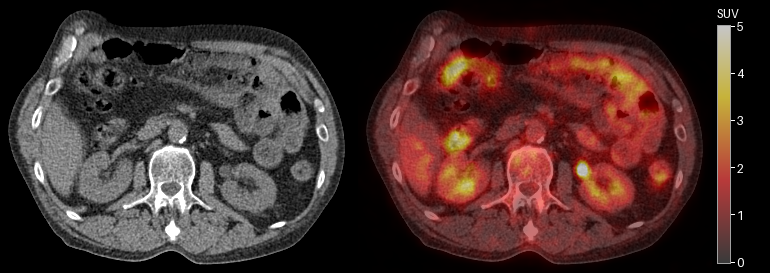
[18F]FDG PET/CT, axial slice; left: CT; right: fused PET/CT.
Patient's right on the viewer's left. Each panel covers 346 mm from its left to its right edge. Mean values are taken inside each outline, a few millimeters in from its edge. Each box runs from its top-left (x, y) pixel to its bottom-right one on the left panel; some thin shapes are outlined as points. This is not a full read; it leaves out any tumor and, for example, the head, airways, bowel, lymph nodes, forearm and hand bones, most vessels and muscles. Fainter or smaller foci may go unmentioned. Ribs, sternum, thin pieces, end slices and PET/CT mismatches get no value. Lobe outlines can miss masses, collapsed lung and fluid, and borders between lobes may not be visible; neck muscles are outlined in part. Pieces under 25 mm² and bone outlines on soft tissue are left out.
The slice passes through the abdomen.
| Structure | Location | Uptake |
|---|---|---|
| left kidney | (221, 163) to (276, 211) | mean SUV 2.1 |
| right kidney | (78, 152) to (131, 202) | mean SUV 2.5 |
| liver | (41, 103) to (83, 195) | mean SUV 1.6 |
| aorta | (167, 121) to (188, 142) | mean SUV 1.5 |
| IVC | (138, 124) to (160, 139) | - |
| left paraspinal muscles | (181, 209) to (249, 249) | mean SUV 0.8 |
| right paraspinal muscles | (87, 210) to (163, 248) | mean SUV 0.7 |
| left psoas muscle | (198, 161) to (212, 195) | mean SUV 0.8 |
| right psoas muscle | (133, 164) to (143, 188) | - |
| vertebrae (parts of two levels) | outline (169, 146) (188, 150) (194, 163) (189, 189) (211, 208) (192, 203) (183, 211) (179, 197) (173, 197) (171, 203) (168, 197) (161, 197) (156, 211) (145, 202) (124, 208) (149, 194) (152, 188) (150, 160) (157, 150) and (158, 200) to (165, 205) and (166, 223) to (179, 237) | mean SUV 1.8 |
| right ribs | (46, 80) to (59, 92) and (32, 107) to (40, 126) and (35, 161) to (42, 182) and (67, 212) to (79, 219) | - |
| left ribs | (317, 124) to (326, 140) and (318, 170) to (323, 186) and (272, 221) to (285, 226) | - |
Increased uptake in or close to the left kidney lies at (219, 163) to (229, 176); peak above the display maximum of SUV 5. On PET there is increased uptake at (93, 133) to (106, 147) and (105, 183) to (112, 188), in or next to the right kidney (brightest of these: SUV up to 4.7 here).
There is increased uptake outside the named organs at (89, 62) to (106, 75) (SUV up to 4.6 here).